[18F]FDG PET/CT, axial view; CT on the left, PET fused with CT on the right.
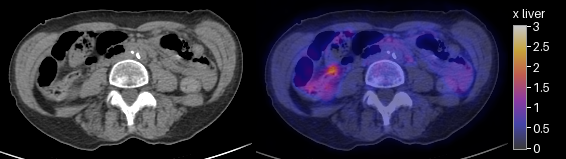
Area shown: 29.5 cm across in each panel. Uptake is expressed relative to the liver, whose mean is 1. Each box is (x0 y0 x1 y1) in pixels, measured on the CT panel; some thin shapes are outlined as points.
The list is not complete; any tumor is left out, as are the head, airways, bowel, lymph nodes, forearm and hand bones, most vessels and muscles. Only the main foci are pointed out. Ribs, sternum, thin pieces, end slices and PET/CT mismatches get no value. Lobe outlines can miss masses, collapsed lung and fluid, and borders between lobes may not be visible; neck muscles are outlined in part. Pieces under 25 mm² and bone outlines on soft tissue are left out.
The slice passes through the abdomen.
Structures:
Left deep back muscles: (137 101 181 136); mean uptake 0.3 times the liver's
Right deep back muscles: (79 105 124 138); mean uptake 0.3 times the liver's
Left psoas: (151 64 175 90); mean uptake 0.3 times the liver's
Right psoas: (80 68 105 95); mean uptake 0.4 times the liver's
Vertebrae (parts of two levels): (109 60 147 87) and (107 91 115 99) and (144 93 155 104) and outline 142,94 151,104 145,104 138,109 134,113 132,123 129,124 121,107 111,101 115,95 118,95 127,106 131,106; mean uptake 0.7 times the liver's